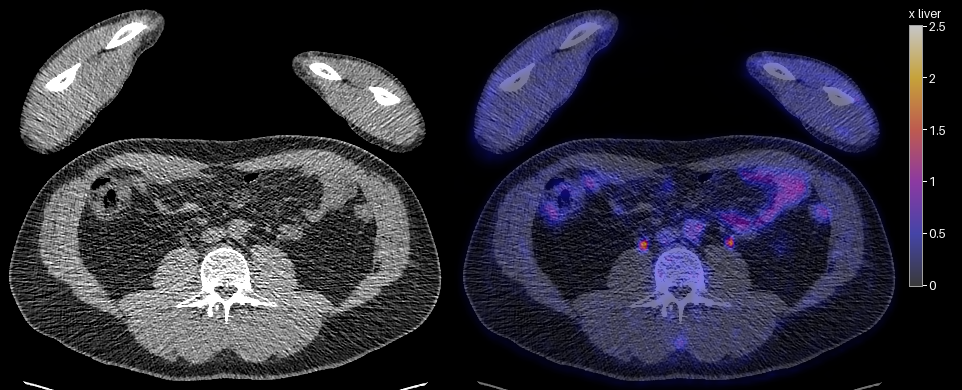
PET/CT with FDG, axial slice; left: CT; right: fused PET/CT.
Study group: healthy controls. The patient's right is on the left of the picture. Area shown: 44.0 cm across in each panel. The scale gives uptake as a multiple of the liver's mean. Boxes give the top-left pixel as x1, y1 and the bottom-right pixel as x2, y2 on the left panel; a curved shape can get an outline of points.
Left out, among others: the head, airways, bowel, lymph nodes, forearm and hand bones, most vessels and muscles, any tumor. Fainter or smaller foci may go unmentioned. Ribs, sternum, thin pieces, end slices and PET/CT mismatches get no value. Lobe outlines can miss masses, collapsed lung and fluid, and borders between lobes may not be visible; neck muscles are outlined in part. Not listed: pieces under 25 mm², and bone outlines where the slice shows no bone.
The slice passes through the abdomen.
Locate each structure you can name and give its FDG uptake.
Structures:
- Aorta: x1=228 y1=219 x2=248 y2=239; mean uptake 0.6 times the liver's
- Inferior vena cava: x1=200 y1=228 x2=224 y2=244; mean uptake 0.5 times the liver's
- Left deep back muscles: x1=231 y1=307 x2=315 y2=359; mean uptake 0.2 times the liver's
- Right deep back muscles: x1=134 y1=310 x2=221 y2=360; mean uptake 0.2 times the liver's
- Left psoas: x1=251 y1=246 x2=293 y2=294; mean uptake 0.1 times the liver's
- Right psoas: x1=156 y1=247 x2=198 y2=297; mean uptake 0.1 times the liver's
- Vertebra: outline 222,247 240,253 249,270 250,289 275,305 233,302 227,310 227,320 221,302 212,304 210,316 209,303 178,306 202,291 202,261 208,253; mean uptake 0.5 times the liver's